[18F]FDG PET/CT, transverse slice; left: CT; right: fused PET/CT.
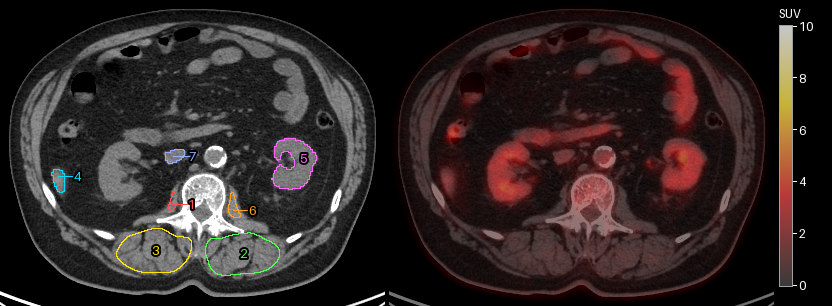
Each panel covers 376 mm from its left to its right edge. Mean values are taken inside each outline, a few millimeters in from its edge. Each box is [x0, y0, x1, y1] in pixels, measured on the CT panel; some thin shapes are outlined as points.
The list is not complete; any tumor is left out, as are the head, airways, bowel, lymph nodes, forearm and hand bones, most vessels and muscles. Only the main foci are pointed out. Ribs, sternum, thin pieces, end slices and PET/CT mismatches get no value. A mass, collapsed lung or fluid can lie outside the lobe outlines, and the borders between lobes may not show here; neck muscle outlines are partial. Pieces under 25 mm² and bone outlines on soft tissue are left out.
The slice passes through the abdomen.
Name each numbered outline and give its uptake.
1: right psoas
2: left deep back muscles, SUVmean 0.7
3: right deep back muscles, SUVmean 0.7
4: liver
5: left kidney, SUVmean 3.1
6: left psoas
7: inferior vena cava
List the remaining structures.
Right kidney: [99, 141, 143, 200]; SUVmean 3.2
Aorta: [204, 146, 226, 166]; SUVmean 2.0
Vertebrae (parts of two levels): outline 202,174 214,176 222,183 221,216 242,232 225,229 216,234 215,229 205,223 213,213 202,204 190,210 195,221 181,229 166,221 158,221 181,211 185,183 and [208, 227, 213, 234]; SUVmean 1.9
Right ribs: [43, 185, 54, 206] and [95, 231, 112, 238]
Left ribs: [331, 190, 340, 211] and [287, 234, 300, 242]
On PET there is increased uptake at [291, 152, 297, 164], in or next to the left kidney (peak SUV 4.8 in this picture). On PET there is increased uptake at [111, 183, 116, 190] and [119, 189, 124, 193], in or next to the right kidney (brightest of these: peak SUV 4.4 in this picture).